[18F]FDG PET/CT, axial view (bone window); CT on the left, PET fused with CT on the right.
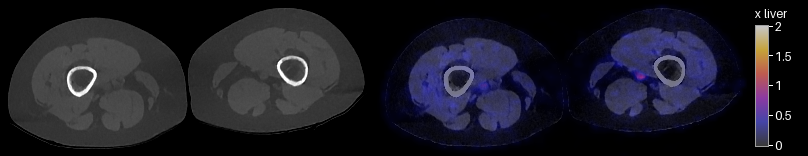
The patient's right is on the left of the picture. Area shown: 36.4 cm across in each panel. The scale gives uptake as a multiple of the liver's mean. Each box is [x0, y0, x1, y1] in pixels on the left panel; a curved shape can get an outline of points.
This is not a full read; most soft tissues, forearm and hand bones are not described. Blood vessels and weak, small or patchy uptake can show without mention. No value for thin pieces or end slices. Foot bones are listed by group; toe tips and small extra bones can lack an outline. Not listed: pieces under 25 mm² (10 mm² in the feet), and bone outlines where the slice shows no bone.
Thigh level.
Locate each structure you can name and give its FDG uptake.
Structures:
- Left femur: [277, 55, 308, 86]; mean uptake 0.1 times the liver's
- Right femur: [66, 64, 96, 97]; mean uptake 0.1 times the liver's